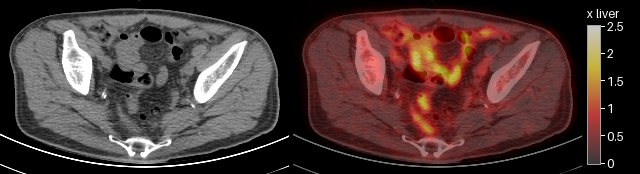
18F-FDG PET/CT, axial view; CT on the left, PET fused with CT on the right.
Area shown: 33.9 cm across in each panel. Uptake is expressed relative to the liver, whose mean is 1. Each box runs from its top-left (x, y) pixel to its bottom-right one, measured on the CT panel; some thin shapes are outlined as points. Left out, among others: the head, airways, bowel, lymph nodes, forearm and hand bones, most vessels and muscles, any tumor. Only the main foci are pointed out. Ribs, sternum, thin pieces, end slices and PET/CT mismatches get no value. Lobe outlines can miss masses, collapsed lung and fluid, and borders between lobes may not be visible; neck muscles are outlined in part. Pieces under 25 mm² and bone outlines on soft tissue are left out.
The slice passes through the pelvis.
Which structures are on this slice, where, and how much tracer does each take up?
Left external iliac artery: (189, 59) to (193, 64). The right external iliac artery is at (99, 50) to (103, 57). The left external iliac vein is at (183, 64) to (192, 75). The right external iliac vein is at (100, 56) to (110, 68). Left gluteus maximus, (174, 110) to (255, 149), mean uptake 0.3 times the liver's. Right gluteus maximus outline (27, 85) (98, 130) (106, 137) (110, 146) (92, 146) (42, 124) (29, 105): mean uptake 0.3 times the liver's. The left gluteus medius is at (207, 52) to (268, 114), mean uptake 0.3 times the liver's. Right gluteus medius, outline (27, 37) (34, 39) (38, 55) (55, 92) (59, 96) (68, 97) (72, 104) (59, 99) (48, 99) (26, 83) (18, 59) (18, 48), mean uptake 0.3 times the liver's. The left gluteus minimus is at outline (250, 47) (255, 47) (258, 52) (249, 70) (231, 88) (219, 95) (219, 87), mean uptake 0.3 times the liver's. The right gluteus minimus is at (40, 35) to (68, 86), mean uptake 0.3 times the liver's. Left iliopsoas (192, 33) to (242, 69): mean uptake 0.3 times the liver's. Right iliopsoas outline (59, 23) (73, 25) (92, 40) (98, 48) (96, 54) (90, 56) (83, 51) (71, 31) (56, 29): mean uptake 0.4 times the liver's. Left ilium, outline (244, 41) (246, 43) (242, 53) (231, 73) (207, 100) (197, 102) (195, 86) (200, 74) (235, 45), mean uptake 0.6 times the liver's. Right ilium, (62, 31) to (91, 93), mean uptake 0.8 times the liver's. Sacrum (109, 136) to (170, 156): mean uptake 0.3 times the liver's.
There is also increased uptake at (121, 55) to (125, 63) (peak uptake 2.2 times the liver's mean), outside the named organs.